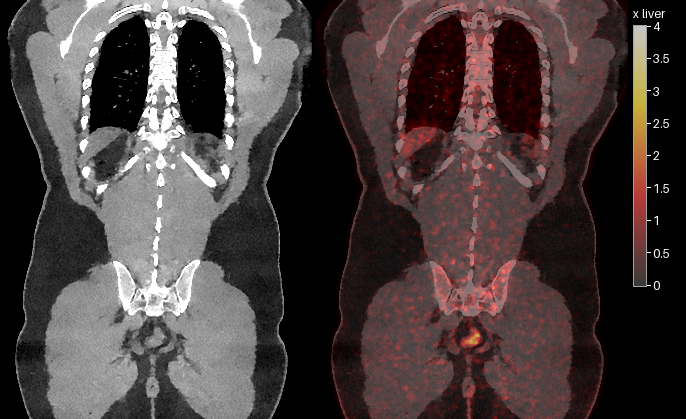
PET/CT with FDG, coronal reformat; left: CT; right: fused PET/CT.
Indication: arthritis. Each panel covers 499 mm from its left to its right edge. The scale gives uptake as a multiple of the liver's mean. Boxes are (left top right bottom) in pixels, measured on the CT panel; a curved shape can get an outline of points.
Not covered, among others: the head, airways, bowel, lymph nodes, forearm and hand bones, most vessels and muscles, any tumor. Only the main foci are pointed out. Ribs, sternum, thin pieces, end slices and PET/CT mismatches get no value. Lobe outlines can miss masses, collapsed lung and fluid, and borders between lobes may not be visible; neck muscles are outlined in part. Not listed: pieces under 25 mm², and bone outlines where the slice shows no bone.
The plane lies in the back part of the trunk.
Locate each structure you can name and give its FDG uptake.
Structures:
- Liver: (90 129 118 154)
- Left lower lobe: (177 45 224 134); mean uptake 0.3 times the liver's
- Right lower lobe: (90 49 148 130); mean uptake 0.4 times the liver's
- Left upper lobe: (179 20 221 65); mean uptake 0.3 times the liver's
- Right upper lobe: (99 15 148 62); mean uptake 0.3 times the liver's
- Left deep back muscles: (158 155 213 285) and (168 0 187 14) and (173 141 180 147); mean uptake 0.3 times the liver's
- Right deep back muscles: (104 153 156 288) and (143 0 161 14) and (141 144 148 145); mean uptake 0.3 times the liver's
- Left gluteus maximus: (171 286 253 418); mean uptake 0.3 times the liver's
- Right gluteus maximus: (48 279 133 418); mean uptake 0.3 times the liver's
- Left gluteus medius: (194 261 223 300); mean uptake 0.3 times the liver's
- Right gluteus medius: (94 263 114 300); mean uptake 0.2 times the liver's
- Left ilium: (175 259 199 310); mean uptake 0.8 times the liver's
- Right ilium: (113 261 134 308); mean uptake 0.7 times the liver's
- Sacrum: (128 269 179 315); mean uptake 0.7 times the liver's
- Left scapula: outline 222,0 242,0 238,6 239,12 247,19 251,39 260,48 257,62 253,59 249,30 244,19 236,12 230,2
- Right scapula: outline 86,0 102,0 91,5 78,20 71,34 67,50 62,55 60,44 71,32 79,15 86,9; mean uptake 0.5 times the liver's
- Vertebrae (parts of 16 levels): (161 0 167 7) and (144 3 150 9) and (179 5 183 13) and (156 10 170 20) and (152 21 160 28) and (166 21 176 28) and (154 35 160 48) and (166 35 172 49) and (152 50 172 63) and (151 64 172 77) and (151 79 171 92) and (152 94 155 103) and (166 95 169 103) and (147 108 158 129) and (161 108 174 129) and (168 130 179 137) and (141 131 165 148) and (170 145 174 152) and (144 146 150 153) and (155 154 165 167) and (146 163 148 169) and (171 163 174 167) and (157 173 163 184) and (157 194 160 205) and (155 216 160 230) and (152 235 158 248) and (154 254 157 264); mean uptake 0.6 times the liver's
- Right ribs: outline 132,5 139,5 140,9 129,10 128,12 119,15 111,22 108,22 108,20 112,18 112,15 114,15 117,11 120,11 124,8 129,8 and (145 20 150 27) and (96 31 104 40) and (150 34 154 43) and (151 46 153 54) and (90 48 97 55) and (150 61 152 69) and (85 64 93 72) and (148 75 151 84) and (83 80 90 89) and (146 89 151 102) and (82 95 88 107) and (143 106 148 117) and (80 116 87 128) and (138 126 143 135) and (80 139 86 150) and (122 155 136 170) and (82 166 88 177) and (96 185 106 193)
- Left ribs: (188 8 212 18) and (177 20 184 27) and (216 26 225 37) and (172 33 176 43) and (222 43 229 52) and (172 46 175 57) and (226 60 232 68) and (172 63 174 69) and (226 76 232 87) and (172 76 174 87) and (170 89 176 103) and (226 95 232 105) and (171 106 178 118) and (225 114 232 127) and (175 125 182 133) and (225 136 232 148) and outline 182,154 187,155 204,174 211,178 213,185 206,184 200,179 183,158 and (221 165 228 178)
There is also increased uptake at (152 334 162 343) (peak uptake 2.7 times the liver's mean), outside the named organs.